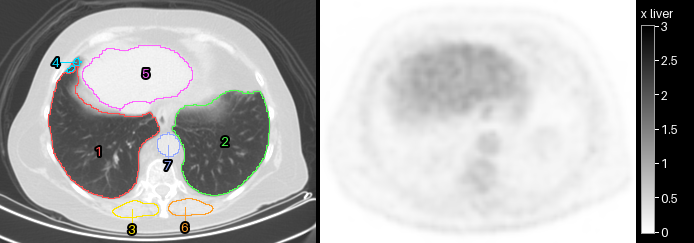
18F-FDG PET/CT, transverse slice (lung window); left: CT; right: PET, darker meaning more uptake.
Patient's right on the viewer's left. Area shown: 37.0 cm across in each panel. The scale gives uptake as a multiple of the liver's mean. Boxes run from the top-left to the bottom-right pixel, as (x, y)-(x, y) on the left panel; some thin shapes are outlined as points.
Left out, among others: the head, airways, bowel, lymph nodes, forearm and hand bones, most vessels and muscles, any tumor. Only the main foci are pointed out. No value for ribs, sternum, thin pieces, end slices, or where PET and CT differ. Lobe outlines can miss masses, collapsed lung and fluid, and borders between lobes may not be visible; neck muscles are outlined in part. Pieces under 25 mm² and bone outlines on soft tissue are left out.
Lower chest and upper abdomen.
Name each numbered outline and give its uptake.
1: right lower lobe, mean uptake 0.2 times the liver's
2: left lower lobe, mean uptake 0.2 times the liver's
3: right deep back muscles, mean uptake 0.3 times the liver's
4: right middle lobe
5: liver, here 0.9 times the whole liver's mean
6: left deep back muscles, mean uptake 0.3 times the liver's
7: aorta, mean uptake 0.6 times the liver's
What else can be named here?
Inferior vena cava: (121, 102)-(150, 113)
Vertebrae (parts of two levels): (142, 159)-(177, 201) and (158, 200)-(167, 217); mean uptake 0.5 times the liver's
Right ribs: (52, 69)-(63, 83) and (44, 106)-(48, 119) and (47, 143)-(55, 162) and (134, 182)-(144, 195) and (71, 183)-(91, 199)
Left ribs: (256, 72)-(263, 85) and (269, 106)-(273, 120) and (265, 144)-(272, 162) and (178, 182)-(186, 191) and (226, 186)-(243, 199)